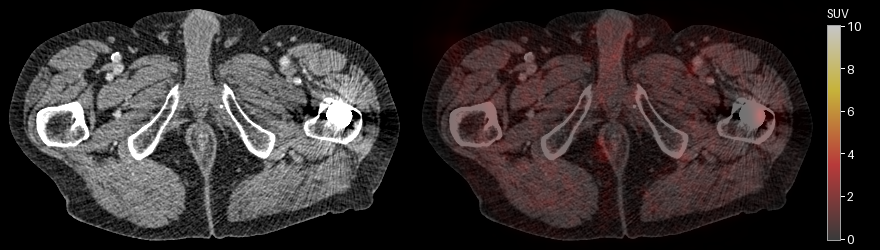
[18F]FDG PET/CT, axial view; CT on the left, PET fused with CT on the right.
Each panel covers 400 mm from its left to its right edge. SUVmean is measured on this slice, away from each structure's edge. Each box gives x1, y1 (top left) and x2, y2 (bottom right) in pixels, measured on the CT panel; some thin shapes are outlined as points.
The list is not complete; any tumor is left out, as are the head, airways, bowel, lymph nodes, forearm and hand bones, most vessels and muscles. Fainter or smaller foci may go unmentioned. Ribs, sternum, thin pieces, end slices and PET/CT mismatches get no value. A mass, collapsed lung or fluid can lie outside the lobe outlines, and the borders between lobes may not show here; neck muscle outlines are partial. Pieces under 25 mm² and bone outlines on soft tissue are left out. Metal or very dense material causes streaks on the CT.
Pelvis.
Left gluteus maximus, x1=232 y1=157 x2=352 y2=218, SUVmean 0.6. Right gluteus maximus x1=70 y1=154 x2=181 y2=223: SUVmean 0.7. The right iliopsoas is at x1=81 y1=91 x2=89 y2=102. Left inferior pubic (ischiopubic) ramus and ischium outline 224,85 232,91 245,116 274,134 274,144 268,156 261,158 250,152 232,117 221,107: SUVmean 0.5. Right inferior pubic (ischiopubic) ramus and ischium, outline 176,85 178,101 171,118 164,125 154,149 136,159 129,149 129,137 152,121, SUVmean 0.4. Left femur x1=304 y1=97 x2=361 y2=144: SUVmean 0.5. The right femur is at x1=36 y1=102 x2=88 y2=147, SUVmean 0.7.